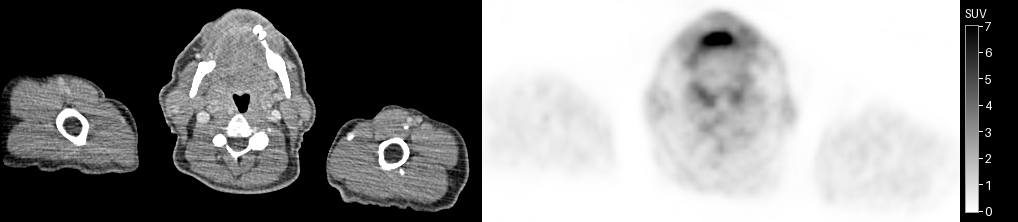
[18F]FDG PET/CT, axial view; CT on the left, PET in inverted gray scale on the right.
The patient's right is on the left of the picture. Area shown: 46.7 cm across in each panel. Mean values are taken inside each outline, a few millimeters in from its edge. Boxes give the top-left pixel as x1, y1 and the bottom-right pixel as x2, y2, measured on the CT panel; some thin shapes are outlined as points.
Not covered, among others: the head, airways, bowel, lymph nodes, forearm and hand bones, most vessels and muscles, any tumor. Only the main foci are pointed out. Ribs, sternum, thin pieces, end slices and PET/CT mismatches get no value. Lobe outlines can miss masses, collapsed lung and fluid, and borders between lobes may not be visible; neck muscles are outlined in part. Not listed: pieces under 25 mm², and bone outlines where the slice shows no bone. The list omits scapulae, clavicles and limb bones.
Level of the upper cervical spine.
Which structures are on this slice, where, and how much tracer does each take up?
Structures:
Cervical vertebrae (parts of two levels): x1=229 y1=115 x2=248 y2=133 and x1=227 y1=126 x2=234 y2=136 and x1=242 y1=130 x2=248 y2=136 and outline 259,132 263,132 268,138 268,143 263,148 250,148 243,154 239,154 235,159 230,154 227,147 235,153 241,152 249,146 250,138 and x1=213 y1=135 x2=225 y2=145
An area of increased uptake lies at the level of the upper neck, over 4 cm in front of the spine, near the midline, covering x1=199 y1=13 x2=277 y2=108; peak above SUV 7, the top of the scale.